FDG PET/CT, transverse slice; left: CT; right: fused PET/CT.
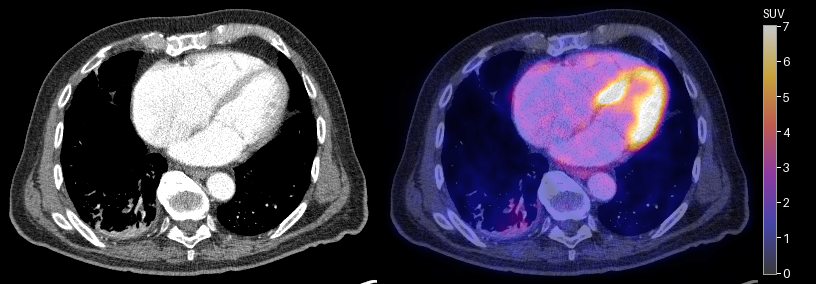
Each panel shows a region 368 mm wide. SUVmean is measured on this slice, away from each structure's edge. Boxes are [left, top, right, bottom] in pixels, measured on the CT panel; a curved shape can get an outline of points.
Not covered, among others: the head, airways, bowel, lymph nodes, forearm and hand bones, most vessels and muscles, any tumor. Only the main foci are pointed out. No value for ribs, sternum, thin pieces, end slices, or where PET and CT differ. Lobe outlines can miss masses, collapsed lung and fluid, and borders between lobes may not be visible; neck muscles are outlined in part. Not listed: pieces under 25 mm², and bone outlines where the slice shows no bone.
The slice passes through the chest.
The lower lobe of the left lung is at [218, 112, 315, 236], mean SUV 0.8. Lower lobe of the right lung [61, 98, 166, 229]: mean SUV 0.7. Middle lobe of the right lung, [71, 51, 141, 113], mean SUV 0.7. The upper lobe of the left lung is at [279, 54, 309, 113]. Heart muscle outline 262,64 277,68 284,75 289,86 288,103 274,133 257,147 244,150 241,144 255,137 275,111 279,99 278,78 271,73 261,73 248,80 240,93 219,108 214,117 208,113 208,106 236,75: above the display maximum of SUV 7. Left atrium [173, 121, 240, 163]: mean SUV 2.3. Right atrium, [133, 64, 206, 145], mean SUV 2.2. Left ventricle [215, 74, 278, 143]: mean SUV 4.6. Right ventricle [178, 51, 263, 107]: mean SUV 2.5. The aorta is at [207, 172, 235, 200], mean SUV 2.1. The left paraspinal muscles are at [198, 241, 246, 259], mean SUV 0.9. Right paraspinal muscles [135, 241, 184, 260]: mean SUV 0.8. Right scapula at [53, 213, 71, 228]. Sternum at [175, 34, 203, 54]. Vertebrae (parts of three levels): outline 184,175 197,184 198,188 194,190 184,188 167,194 164,197 167,203 165,207 158,197 159,184 164,177 171,180 177,189 184,183 179,180 and [172, 176, 181, 180] and outline 204,198 207,200 207,211 201,219 192,219 191,217 173,219 165,208 167,206 178,214 197,212 204,205 and [198, 226, 206, 231] and [170, 228, 180, 233] and [168, 231, 209, 247] and [188, 251, 194, 259]. Right ribs: [82, 47, 107, 71] and [59, 84, 70, 107] and [55, 123, 63, 147] and [55, 164, 61, 188] and outline 67,211 72,212 103,245 93,244 87,239 73,225 and [159, 217, 169, 233]. Left ribs: [276, 41, 288, 56] and [302, 72, 315, 96] and [318, 117, 324, 142] and [312, 158, 318, 180] and [272, 203, 304, 237] and [207, 215, 216, 231].